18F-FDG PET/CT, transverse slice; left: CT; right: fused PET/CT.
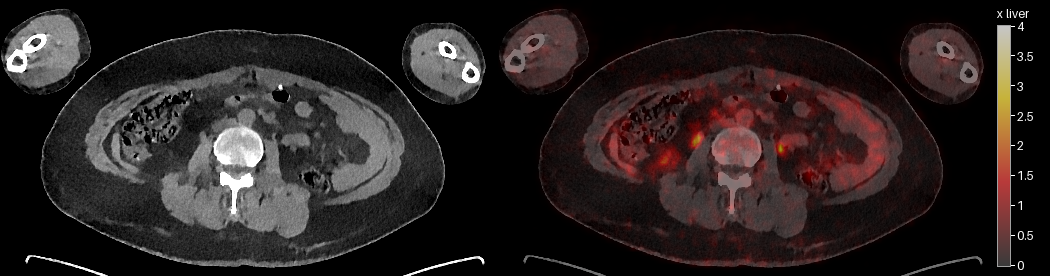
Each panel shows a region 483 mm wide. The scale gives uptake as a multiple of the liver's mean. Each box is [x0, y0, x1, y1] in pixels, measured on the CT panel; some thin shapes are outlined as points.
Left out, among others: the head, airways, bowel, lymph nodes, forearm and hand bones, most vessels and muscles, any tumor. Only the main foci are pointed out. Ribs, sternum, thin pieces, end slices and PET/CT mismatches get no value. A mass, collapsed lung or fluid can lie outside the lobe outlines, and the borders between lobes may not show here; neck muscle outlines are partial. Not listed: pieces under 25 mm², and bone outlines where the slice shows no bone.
The slice passes through the abdomen.
On this slice:
Liver: [112, 135, 117, 156]
Aorta: [238, 107, 255, 125]; mean uptake 0.8 times the liver's
Left deep back muscles: [240, 187, 305, 232]; mean uptake 0.2 times the liver's
Right deep back muscles: [166, 182, 230, 226]; mean uptake 0.2 times the liver's
Left psoas: [266, 142, 279, 175]
Right psoas: [189, 139, 211, 170]; mean uptake 0.2 times the liver's
Vertebra: [213, 129, 263, 166] and outline 222,173 233,180 249,176 251,186 242,186 235,196 234,215 230,215 232,193 229,186 221,185 219,182; mean uptake 0.5 times the liver's
There is also increased uptake at [280, 144, 284, 152] (peak uptake 3.1 times the liver's mean), outside the named organs. Uptake is also increased at [195, 135, 201, 145] (peak uptake 2.6 times the liver's mean).